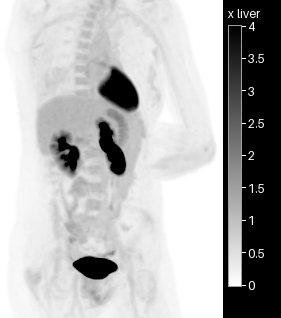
FDG PET maximum intensity projection (MIP), seen from 35° right of the front (right anterior oblique), from the shoulders to the upper thighs; darker means more uptake.
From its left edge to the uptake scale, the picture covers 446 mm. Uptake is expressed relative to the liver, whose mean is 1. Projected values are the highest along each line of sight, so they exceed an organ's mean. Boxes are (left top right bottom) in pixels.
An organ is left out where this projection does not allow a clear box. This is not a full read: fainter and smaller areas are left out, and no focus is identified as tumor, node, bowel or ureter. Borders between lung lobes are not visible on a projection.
Organs that stand out:
- Heart: (84 59 141 113); peak above the display maximum of 4 x liver
- Left kidney: (93 114 124 170); peak above the display maximum of 4 x liver
- Right kidney: (47 126 79 176); peak above the display maximum of 4 x liver
- Bladder: (71 255 119 280); peak above the display maximum of 4 x liver